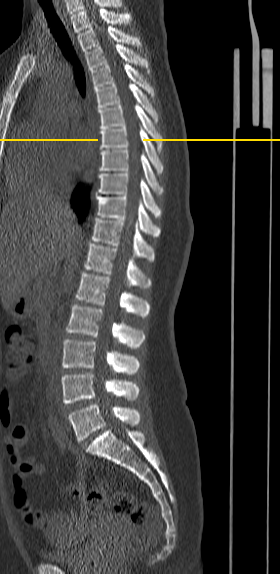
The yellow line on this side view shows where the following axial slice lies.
The line runs through the body of T7.
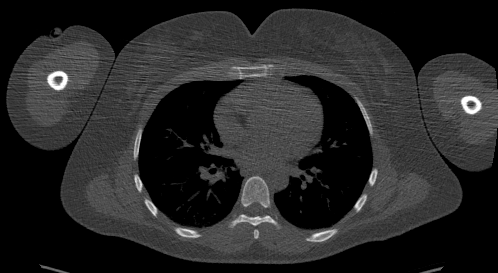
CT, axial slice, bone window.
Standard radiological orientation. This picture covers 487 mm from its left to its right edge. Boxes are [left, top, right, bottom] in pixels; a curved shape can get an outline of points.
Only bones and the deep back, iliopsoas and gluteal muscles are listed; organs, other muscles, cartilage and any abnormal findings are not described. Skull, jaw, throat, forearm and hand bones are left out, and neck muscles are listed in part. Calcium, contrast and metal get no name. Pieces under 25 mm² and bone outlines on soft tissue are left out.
Anatomy:
Part of T6: [254, 230, 257, 238]
T7: [241, 177, 270, 207] and [230, 214, 276, 227]
Left rib 4: [355, 97, 371, 133]
Left rib 5: [369, 168, 376, 184]
Left rib 6: [355, 194, 366, 210]
Left rib 7: [306, 228, 338, 241]
Right rib 4: [134, 128, 141, 157]
Right rib 5: [134, 174, 141, 192]
Right rib 6: [144, 198, 156, 216]
Right rib 7: [174, 227, 199, 236]
Sternum: [236, 65, 268, 78]
Left humerus: [460, 95, 482, 114]
Right humerus: [46, 70, 68, 90]
Left paraspinal muscles: [262, 225, 294, 246]
Right paraspinal muscles: [214, 224, 251, 244]